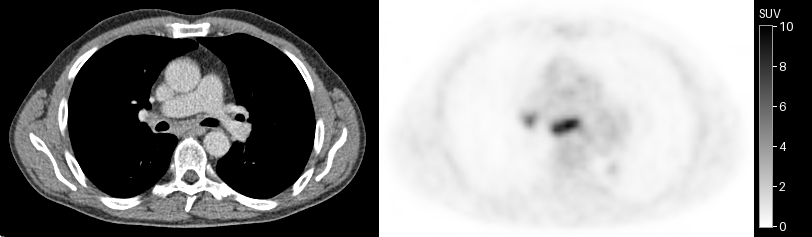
PET/CT with FDG, axial view; CT on the left, PET in inverted gray scale on the right.
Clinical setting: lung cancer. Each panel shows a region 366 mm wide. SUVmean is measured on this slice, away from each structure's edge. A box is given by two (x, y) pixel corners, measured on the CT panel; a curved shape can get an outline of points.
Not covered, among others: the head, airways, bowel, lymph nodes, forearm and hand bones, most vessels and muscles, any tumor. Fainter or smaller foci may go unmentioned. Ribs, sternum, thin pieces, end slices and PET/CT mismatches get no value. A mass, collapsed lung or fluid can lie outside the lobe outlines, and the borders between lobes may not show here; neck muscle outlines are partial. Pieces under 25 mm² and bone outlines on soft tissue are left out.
The slice passes through the chest.
The left lower lobe is at (217, 139)-(311, 198), SUVmean about 0.5. The right lower lobe is at (75, 130)-(176, 197), SUVmean about 0.4. Left upper lobe (198, 33)-(314, 141): SUVmean about 0.4. The right upper lobe is at (68, 35)-(196, 152), SUVmean about 0.3. The aorta is at (165, 59)-(199, 91) and (203, 130)-(230, 157), SUVmean about 1.6. Pulmonary artery outline (206, 75) (219, 79) (224, 105) (237, 121) (247, 122) (250, 126) (245, 137) (235, 137) (204, 111) (185, 115) (161, 114) (160, 107) (166, 101) (193, 92): SUVmean about 1.8. Left deep back muscles, (195, 195)-(230, 214), SUVmean about 0.9. Right deep back muscles (151, 193)-(185, 214): SUVmean about 0.7. Left scapula: (316, 129)-(346, 179). Right scapula at outline (31, 134) (44, 143) (60, 174) (75, 188) (70, 187) (57, 177) (51, 159) (33, 144) (30, 139). The sternum is at (174, 23)-(207, 36). The vertebrae (parts of two levels) are at (158, 138)-(224, 199) and (186, 197)-(195, 209), SUVmean about 2.0. The right ribs are at (69, 50)-(94, 78) and (58, 101)-(67, 132) and (66, 153)-(85, 186) and (153, 185)-(160, 193) and (103, 198)-(139, 208). Left ribs at (288, 53)-(313, 89) and (314, 121)-(322, 152) and (208, 167)-(215, 177) and (294, 170)-(311, 194) and outline (217, 181) (246, 198) (271, 201) (274, 205) (261, 209) (241, 203) (233, 196) (226, 194).
Focal uptake in the chest, near the midline, next to the pulmonary artery and the right lower lobe, at (170, 116)-(204, 137): peak SUV 9.5 in this picture. There is a focus of increased uptake in the chest, right of the midline, next to the right upper lobe (peak SUV 5.6 in this picture), at (144, 113)-(157, 127).